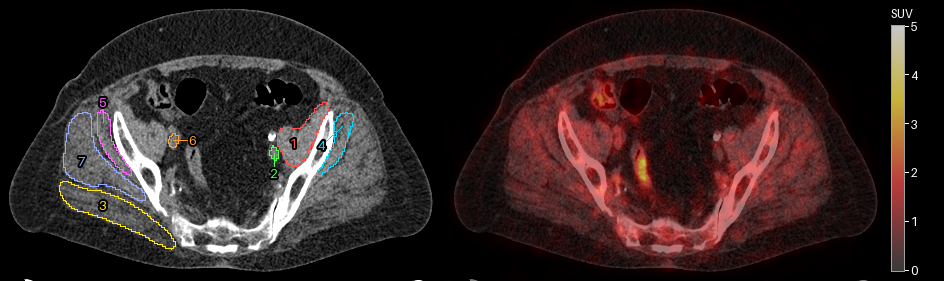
18F-FDG PET/CT, transverse slice; CT on the left, PET fused with CT on the right.
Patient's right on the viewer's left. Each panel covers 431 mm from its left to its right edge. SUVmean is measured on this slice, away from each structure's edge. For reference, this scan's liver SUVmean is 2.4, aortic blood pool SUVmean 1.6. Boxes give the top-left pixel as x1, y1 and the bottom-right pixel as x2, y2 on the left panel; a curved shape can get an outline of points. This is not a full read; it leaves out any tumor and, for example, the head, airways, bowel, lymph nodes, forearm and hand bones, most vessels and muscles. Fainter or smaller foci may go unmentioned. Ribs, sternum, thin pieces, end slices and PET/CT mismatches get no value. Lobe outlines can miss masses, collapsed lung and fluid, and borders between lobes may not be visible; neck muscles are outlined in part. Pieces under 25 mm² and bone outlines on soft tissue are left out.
Pelvic level.
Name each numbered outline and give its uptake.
1: left iliopsoas, SUVmean 1.0
2: left iliac vein
3: right gluteus maximus, SUVmean 0.5
4: left gluteus minimus, SUVmean 1.0
5: right gluteus minimus, SUVmean 0.9
6: right iliac vein
7: right gluteus medius, SUVmean 0.8
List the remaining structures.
Left iliac artery: x1=268 y1=132 x2=275 y2=140
Right iliac artery: x1=168 y1=125 x2=175 y2=132
Left gluteus maximus: outline 368,192 378,192 379,195 378,203 370,211 314,229 295,243 282,244 294,225 317,210; SUVmean 0.7
Left gluteus medius: x1=308 y1=113 x2=381 y2=203; SUVmean 0.9
Right iliopsoas: x1=114 y1=99 x2=165 y2=158; SUVmean 1.1
Left ilium: outline 330,111 334,136 328,156 309,181 294,216 277,232 272,242 276,204 286,191 290,175 309,156; SUVmean 1.4
Right ilium: outline 115,111 122,115 126,130 140,153 153,161 159,170 159,205 165,214 152,205 134,170 118,151 114,137; SUVmean 1.4
Sacrum: x1=175 y1=203 x2=275 y2=252; SUVmean 1.3